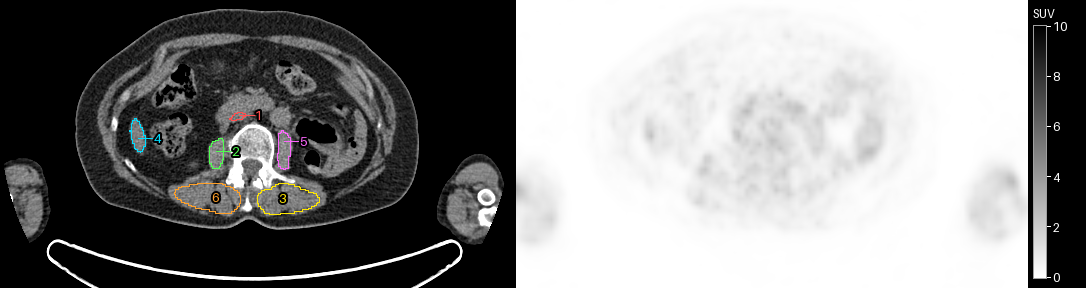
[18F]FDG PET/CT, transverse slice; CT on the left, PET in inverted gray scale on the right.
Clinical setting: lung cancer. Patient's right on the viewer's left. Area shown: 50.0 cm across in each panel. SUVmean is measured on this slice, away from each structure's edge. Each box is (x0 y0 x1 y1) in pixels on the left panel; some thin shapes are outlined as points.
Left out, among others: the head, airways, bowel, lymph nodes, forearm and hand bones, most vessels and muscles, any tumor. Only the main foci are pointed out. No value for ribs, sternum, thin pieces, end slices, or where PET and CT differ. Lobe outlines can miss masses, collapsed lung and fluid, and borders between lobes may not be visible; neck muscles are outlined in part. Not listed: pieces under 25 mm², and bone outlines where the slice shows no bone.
Abdominal level.
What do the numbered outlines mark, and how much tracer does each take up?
1: inferior vena cava
2: right psoas, SUVmean 0.9
3: left deep back muscles, SUVmean 0.8
4: liver
5: left psoas, SUVmean 0.8
6: right deep back muscles, SUVmean 0.8
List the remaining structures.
Vertebrae (parts of two levels): (226 124 293 186) and (234 175 242 186) and (254 178 260 186) and (243 200 250 209); SUVmean 1.6
Right ribs: (112 118 116 129) and (124 160 134 169)